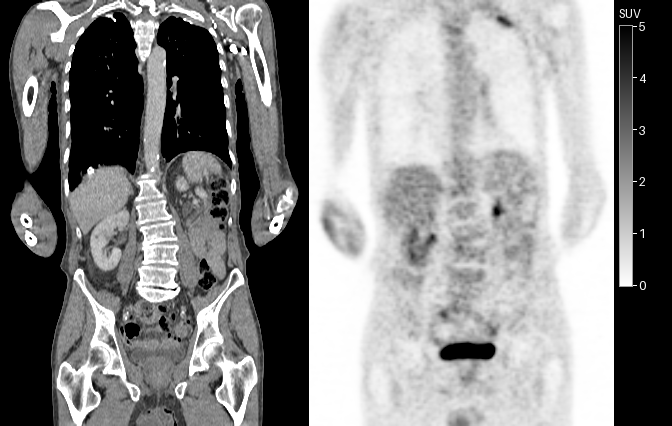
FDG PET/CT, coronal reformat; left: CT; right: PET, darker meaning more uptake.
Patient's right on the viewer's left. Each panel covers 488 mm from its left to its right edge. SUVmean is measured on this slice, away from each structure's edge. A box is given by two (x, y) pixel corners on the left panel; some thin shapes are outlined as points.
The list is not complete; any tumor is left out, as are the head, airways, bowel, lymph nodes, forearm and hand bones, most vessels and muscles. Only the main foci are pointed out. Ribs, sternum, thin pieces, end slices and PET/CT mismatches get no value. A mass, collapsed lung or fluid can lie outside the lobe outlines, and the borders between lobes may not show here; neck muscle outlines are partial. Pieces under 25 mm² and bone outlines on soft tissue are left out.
The plane lies in the back part of the trunk.
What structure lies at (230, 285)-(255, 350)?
Left gluteus medius, mean SUV 0.8.
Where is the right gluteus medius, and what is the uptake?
At (57, 285)-(83, 363); mean SUV 0.8.
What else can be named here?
Liver: (70, 167)-(130, 232); mean SUV 2.0
Left gluteus minimus: (218, 298)-(238, 352); mean SUV 0.8
Right iliopsoas muscle: outline (86, 281) (96, 291) (105, 291) (110, 295) (114, 295) (118, 300) (116, 309) (110, 309) (99, 303) (89, 290); mean SUV 1.0
Right ribs: outline (117, 0) (121, 7) (110, 8) (109, 10) (105, 10) (104, 12) (93, 16) (99, 8) (108, 6) (109, 4) (116, 2) and (131, 21)-(134, 27) and (76, 28)-(83, 37) and (68, 45)-(74, 55) and (65, 62)-(69, 72) and (63, 81)-(67, 91) and (65, 99)-(69, 112) and (65, 122)-(69, 138) and (63, 148)-(69, 160) and (65, 178)-(67, 194) and (76, 227)-(80, 235)
Upper lobe of the left lung: (157, 17)-(219, 83); mean SUV 0.5, well below the liver
Right psoas muscle: (117, 212)-(139, 284); mean SUV 0.9
Left iliac bone and acetabulum: outline (232, 268) (238, 268) (243, 282) (231, 289) (217, 310) (217, 331) (222, 338) (222, 342) (205, 351) (205, 357) (208, 360) (207, 369) (195, 371) (190, 376) (188, 370) (190, 369) (190, 358) (192, 357) (198, 329) (197, 315) (223, 292); mean SUV 1.0
Upper lobe of the right lung: (70, 13)-(134, 83); mean SUV 0.5, well below the liver
Right femur: (57, 345)-(108, 425); mean SUV 0.6
Right humerus: (23, 77)-(36, 115); mean SUV 0.7
Right scapula: outline (45, 2) (56, 2) (70, 17) (75, 17) (81, 13) (81, 16) (77, 16) (67, 24) (61, 42) (53, 42) (51, 38) (52, 32) (60, 29) (59, 17) (49, 8) (38, 7) and (87, 8)-(90, 12); mean SUV 0.9
Lower lobe of the right lung: (68, 56)-(142, 189); mean SUV 0.5, well below the liver
Lower lobe of the left lung: (161, 64)-(231, 166) and (167, 84)-(169, 87); mean SUV 0.4, well below the liver
Left humerus: outline (250, 2) (251, 4) (256, 4) (261, 11) (259, 22) (256, 24) (256, 37) (263, 54) (269, 79) (269, 106) (266, 106) (260, 97) (251, 63) (246, 32) (235, 23) (237, 9) (242, 4) (249, 4) and (285, 188)-(291, 198); mean SUV 0.6
Aorta: (143, 47)-(165, 174); mean SUV 1.6, below the liver
Right iliac bone, acetabulum and ischium: outline (77, 268) (83, 270) (84, 284) (91, 296) (114, 315) (114, 324) (112, 325) (114, 339) (121, 358) (125, 380) (127, 383) (135, 385) (139, 390) (137, 401) (131, 399) (129, 388) (118, 374) (105, 371) (107, 361) (105, 353) (92, 346) (91, 342) (96, 329) (96, 315) (82, 287) (74, 279); mean SUV 1.0
Left ischiopubic ramus and ischium: (174, 381)-(186, 399); mean SUV 1.3
Right gluteus minimus: outline (84, 300) (89, 302) (95, 315) (93, 335) (79, 356) (72, 361) (66, 361) (84, 337) (86, 322); mean SUV 0.9
Left kidney: (176, 176)-(189, 190) and (194, 188)-(206, 198)
Right adrenal: (129, 186)-(133, 194)
Left ribs: outline (171, 4) (175, 4) (178, 8) (198, 13) (203, 19) (202, 22) (198, 18) (193, 18) (186, 12) (180, 12) (179, 10) (165, 10) and (155, 23)-(157, 27) and (209, 28)-(215, 37) and (217, 43)-(222, 53) and (220, 60)-(224, 70) and (221, 77)-(226, 87) and (223, 96)-(228, 106) and (226, 120)-(230, 136) and (229, 150)-(234, 162) and (231, 178)-(234, 192) and (228, 218)-(231, 224)
Vertebrae (parts of 11 levels): (140, 0)-(154, 7) and (122, 0)-(141, 14) and (149, 4)-(166, 14) and (134, 23)-(154, 37) and (135, 39)-(152, 53) and (139, 54)-(148, 61) and (141, 175)-(147, 177) and (135, 180)-(161, 200) and (136, 201)-(170, 222) and (140, 221)-(177, 245) and (143, 244)-(177, 264) and (138, 266)-(175, 288); mean SUV 1.9
Left psoas muscle: (176, 218)-(197, 288) and (171, 208)-(175, 215); mean SUV 1.1
Right kidney: (90, 208)-(128, 269); mean SUV 2.4, above the liver
Bladder: (133, 345)-(184, 357); peak above the display maximum of SUV 5
Left scapula: (212, 6)-(236, 31); mean SUV 1.1
Left iliopsoas muscle: outline (225, 280) (226, 284) (222, 292) (208, 305) (197, 311) (193, 305) (194, 298) (203, 295) (211, 287) (219, 285); mean SUV 0.8
Left femur: (203, 343)-(256, 425); mean SUV 0.6
Right paraspinal muscles: (129, 0)-(137, 3)
Sacrum: (138, 285)-(175, 301); mean SUV 1.8
Spleen: (182, 150)-(222, 179); mean SUV 1.7, similar to the liver
Increased uptake in or close to the right kidney lies at (122, 235)-(123, 239); SUV up to 4.5 here.
There is a focus of increased uptake in the lower neck or upper chest, left of the midline, next to a left rib and the upper lobe of the left lung (SUV up to 4.3 here), at (188, 17)-(202, 25).
Further areas of uptake in the abdomen or pelvis: (185, 206)-(190, 215); peak above the display maximum of SUV 5.